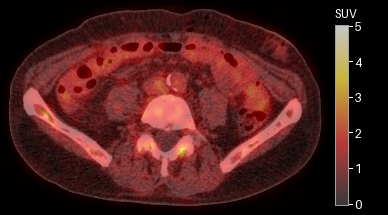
FDG PET/CT, transverse slice; PET fused with CT.
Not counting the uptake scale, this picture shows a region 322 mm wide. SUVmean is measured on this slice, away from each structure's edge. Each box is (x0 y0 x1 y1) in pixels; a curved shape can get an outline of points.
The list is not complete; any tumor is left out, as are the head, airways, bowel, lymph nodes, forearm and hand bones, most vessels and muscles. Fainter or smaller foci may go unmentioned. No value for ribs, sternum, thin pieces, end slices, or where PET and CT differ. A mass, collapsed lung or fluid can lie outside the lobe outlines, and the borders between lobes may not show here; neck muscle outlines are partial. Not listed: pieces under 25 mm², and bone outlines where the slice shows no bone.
Lower abdomen, at the iliac crests.
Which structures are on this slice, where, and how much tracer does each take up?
Aorta at (170 75 183 86). The left common iliac artery is at (179 81 186 91). IVC at (150 78 163 88). The left paraspinal muscles are at (172 152 218 194), mean SUV 1.0. The right paraspinal muscles are at (112 146 157 190), mean SUV 1.0. The left gluteus medius is at outline 282,129 288,129 288,134 277,147 255,159 247,159 261,144. Right gluteus medius outline 36,121 43,121 71,138 84,149 87,157 78,156 50,139 39,130: mean SUV 1.1. The left psoas muscle is at (199 89 224 126), mean SUV 1.0. Right psoas muscle, (105 86 140 120), mean SUV 1.1. The left iliac bone is at outline 292,98 297,98 301,106 298,119 253,148 224,173 219,163 242,143 266,129, mean SUV 1.6. The right iliac bone is at outline 30,87 37,91 61,123 91,138 111,155 108,167 102,167 81,145 56,130 51,123 27,113 24,94, mean SUV 1.7. Vertebrae (parts of two levels) (142 95 194 130) and (198 134 204 142) and outline 145,137 151,138 155,148 161,152 171,151 182,138 188,138 191,153 178,154 175,159 169,157 164,168 166,174 162,174 162,158 138,150 and (136 137 141 147): mean SUV 1.9.